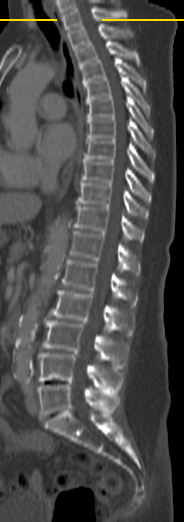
Sagittal CT along the spine; the yellow line, broken over the vertebra, marks the level of the next picture.
The slice is at T1.
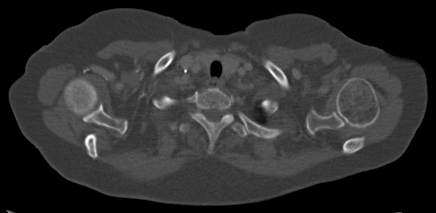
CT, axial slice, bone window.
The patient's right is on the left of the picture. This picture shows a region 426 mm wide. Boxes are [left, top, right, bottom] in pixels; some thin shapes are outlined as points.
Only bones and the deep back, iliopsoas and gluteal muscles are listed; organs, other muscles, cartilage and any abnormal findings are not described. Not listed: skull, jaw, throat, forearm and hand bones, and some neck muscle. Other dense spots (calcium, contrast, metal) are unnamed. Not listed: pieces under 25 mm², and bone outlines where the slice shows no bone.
Labeled structures:
T1: [197, 88, 229, 108] and outline 195,112 199,112 213,123 219,122 223,117 232,118 231,122 220,129 211,153 209,134 190,116
Part of T2: [232, 122, 246, 136] and [180, 125, 188, 131] and [224, 114, 232, 117]
Left rib 1: [261, 100, 277, 113]
Left rib 2: outline 238,112 263,128 280,129 280,133 272,138 263,138 248,132
Right rib 1: [153, 97, 176, 108]
Left clavicle: [264, 60, 287, 88]
Right clavicle: [153, 51, 175, 76]
Left humerus: [336, 78, 379, 128]
Right humerus: [64, 77, 100, 117]
Left scapula: [306, 110, 346, 133] and [343, 137, 365, 153]
Right scapula: [82, 104, 127, 136] and [84, 133, 97, 157]
Left paraspinal muscles: [218, 131, 243, 154]
Right paraspinal muscles: [181, 126, 206, 151]